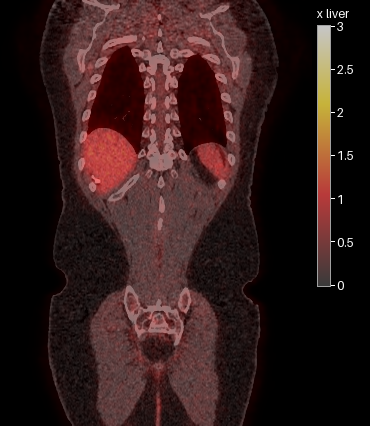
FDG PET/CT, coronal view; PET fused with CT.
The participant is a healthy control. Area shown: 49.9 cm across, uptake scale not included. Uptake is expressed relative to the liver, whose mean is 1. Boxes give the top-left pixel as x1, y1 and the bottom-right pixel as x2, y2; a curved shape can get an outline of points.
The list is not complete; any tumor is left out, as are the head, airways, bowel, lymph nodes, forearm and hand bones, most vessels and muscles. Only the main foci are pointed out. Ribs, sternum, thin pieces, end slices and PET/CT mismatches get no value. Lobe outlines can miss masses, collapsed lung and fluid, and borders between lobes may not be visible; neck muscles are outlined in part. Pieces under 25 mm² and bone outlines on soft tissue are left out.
The plane lies in the back part of the trunk.
| Structure | Location | Uptake |
|---|---|---|
| liver | x1=85 y1=129 x2=134 y2=194 | mean uptake on this slice 1.1 times the whole liver's mean |
| left lower lobe | x1=178 y1=57 x2=225 y2=154 | mean uptake 0.3 times the liver's |
| right lower lobe | x1=88 y1=53 x2=143 y2=151 | mean uptake 0.4 times the liver's |
| right upper lobe | x1=109 y1=48 x2=128 y2=60 | - |
| spleen | x1=197 y1=145 x2=223 y2=178 | mean uptake 0.9 times the liver's |
| left deep back muscles | x1=161 y1=168 x2=207 y2=305 and x1=162 y1=12 x2=179 y2=52 | mean uptake 0.3 times the liver's |
| right deep back muscles | x1=112 y1=176 x2=157 y2=308 and x1=138 y1=10 x2=156 y2=53 | mean uptake 0.3 times the liver's |
| left gluteus maximus | x1=169 y1=294 x2=215 y2=425 | mean uptake 0.3 times the liver's |
| right gluteus maximus | x1=92 y1=291 x2=143 y2=422 | mean uptake 0.3 times the liver's |
| left ilium | x1=178 y1=288 x2=190 y2=311 | mean uptake 0.5 times the liver's |
| right ilium | x1=124 y1=285 x2=138 y2=315 | mean uptake 0.4 times the liver's |
| sacrum | x1=134 y1=299 x2=182 y2=344 | mean uptake 0.4 times the liver's |
| left scapula | outline 220,6 226,6 226,8 224,9 223,11 221,11 220,12 217,12 216,14 214,14 212,15 210,18 210,24 212,25 212,27 215,31 217,32 220,32 220,33 222,35 223,37 223,44 224,45 224,49 226,51 228,55 231,57 237,57 237,59 238,60 238,68 237,69 237,74 235,76 235,78 233,78 232,77 232,63 230,59 228,58 228,57 226,55 225,53 225,51 222,47 222,45 221,44 221,38 218,34 216,34 214,33 213,31 213,29 211,27 211,25 210,24 210,22 209,20 205,17 201,17 200,15 205,15 206,13 210,13 211,12 213,12 214,10 217,9 218,7 | - |
| right scapula | outline 99,22 101,22 96,26 95,36 84,56 84,68 80,71 77,62 78,51 80,48 84,50 88,46 93,36 94,26 and outline 83,0 95,0 99,3 107,4 108,6 116,6 117,4 118,6 117,8 110,9 104,18 104,12 101,8 92,5 91,3 84,2 | mean uptake 0.4 times the liver's |
| vertebrae (parts of 13 levels) | x1=157 y1=15 x2=159 y2=18 and x1=158 y1=29 x2=160 y2=36 and x1=157 y1=41 x2=161 y2=52 and x1=171 y1=48 x2=177 y2=58 and x1=141 y1=50 x2=168 y2=65 and x1=146 y1=64 x2=156 y2=74 and x1=163 y1=64 x2=172 y2=77 and x1=165 y1=76 x2=170 y2=90 and x1=150 y1=78 x2=154 y2=90 and x1=165 y1=97 x2=168 y2=107 and x1=151 y1=98 x2=154 y2=109 and x1=151 y1=114 x2=154 y2=122 and x1=165 y1=114 x2=168 y2=122 and x1=165 y1=129 x2=172 y2=147 and x1=150 y1=130 x2=154 y2=142 and x1=146 y1=145 x2=176 y2=170 and x1=145 y1=170 x2=151 y2=176 and x1=171 y1=170 x2=176 y2=178 and x1=157 y1=177 x2=163 y2=188 and x1=159 y1=196 x2=164 y2=211 and x1=157 y1=218 x2=161 y2=227 | mean uptake 0.4 times the liver's |
| right ribs | outline 127,35 134,35 135,40 121,41 120,43 112,44 111,46 103,49 107,41 117,40 118,38 126,37 and x1=131 y1=48 x2=140 y2=56 and x1=96 y1=57 x2=106 y2=66 and x1=139 y1=63 x2=145 y2=71 and x1=91 y1=75 x2=100 y2=82 and x1=144 y1=78 x2=149 y2=87 and x1=87 y1=91 x2=95 y2=100 and x1=145 y1=94 x2=150 y2=104 and x1=82 y1=110 x2=89 y2=121 and x1=144 y1=110 x2=150 y2=119 and x1=142 y1=129 x2=148 y2=137 and x1=80 y1=132 x2=85 y2=142 and x1=138 y1=149 x2=145 y2=157 and x1=79 y1=158 x2=83 y2=169 and outline 136,174 137,178 123,192 121,197 117,200 108,200 110,195 117,192 and x1=89 y1=180 x2=98 y2=191 | - |
| left ribs | x1=188 y1=37 x2=208 y2=46 and x1=179 y1=50 x2=192 y2=56 and x1=204 y1=54 x2=218 y2=63 and x1=174 y1=64 x2=182 y2=71 and x1=214 y1=73 x2=225 y2=82 and x1=171 y1=76 x2=177 y2=87 and x1=220 y1=94 x2=229 y2=103 and x1=170 y1=94 x2=176 y2=103 and x1=171 y1=110 x2=178 y2=119 and x1=224 y1=111 x2=231 y2=122 and x1=172 y1=127 x2=179 y2=135 and x1=226 y1=132 x2=234 y2=141 and x1=178 y1=149 x2=185 y2=159 and x1=228 y1=154 x2=234 y2=164 and x1=218 y1=180 x2=224 y2=188 | - |